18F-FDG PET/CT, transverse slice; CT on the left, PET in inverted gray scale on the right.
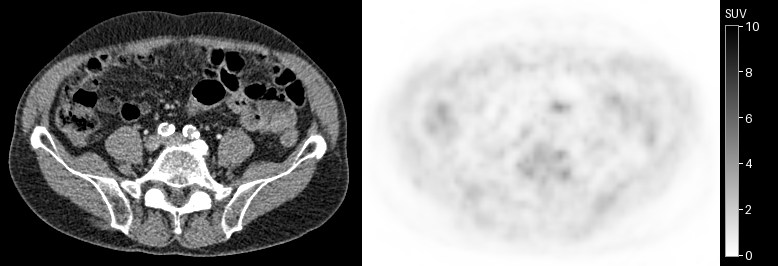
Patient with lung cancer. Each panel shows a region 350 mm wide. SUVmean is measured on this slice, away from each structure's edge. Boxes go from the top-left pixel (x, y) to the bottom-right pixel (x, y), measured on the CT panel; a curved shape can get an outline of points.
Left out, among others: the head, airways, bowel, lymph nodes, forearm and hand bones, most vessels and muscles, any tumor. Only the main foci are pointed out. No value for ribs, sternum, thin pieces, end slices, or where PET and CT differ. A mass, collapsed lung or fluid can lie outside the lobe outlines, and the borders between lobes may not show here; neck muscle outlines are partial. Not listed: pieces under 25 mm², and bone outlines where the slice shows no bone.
Pelvic level.
Outlined structures:
- Left deep back muscles: (185, 213) to (220, 244); SUVmean 1.1
- Right deep back muscles: (134, 209) to (170, 243); SUVmean 1.0
- Right gluteus maximus: (90, 221) to (104, 229)
- Left gluteus medius: outline (307, 159) (315, 162) (315, 169) (306, 186) (272, 211) (248, 220) (248, 209) (262, 190) (289, 176); SUVmean 1.0
- Right gluteus medius: outline (37, 150) (46, 153) (74, 178) (89, 184) (103, 201) (106, 215) (94, 214) (57, 192) (42, 174) (36, 160); SUVmean 1.1
- Left psoas: (218, 130) to (250, 166); SUVmean 1.2
- Left iliacus: outline (299, 145) (295, 157) (280, 171) (241, 180) (247, 168) (261, 162) (278, 161); SUVmean 0.9
- Right psoas: (107, 127) to (141, 164); SUVmean 1.1
- Right iliacus: (59, 147) to (112, 174); SUVmean 1.1
- Left ilium: outline (311, 135) (320, 135) (326, 144) (321, 157) (307, 158) (289, 174) (264, 184) (247, 204) (241, 228) (227, 238) (222, 228) (222, 216) (234, 193) (242, 184) (283, 172); SUVmean 1.6
- Right ilium: outline (36, 125) (46, 128) (56, 149) (71, 165) (90, 175) (117, 182) (132, 213) (127, 234) (111, 226) (108, 205) (89, 180) (71, 172) (43, 147) (31, 144) (31, 133); SUVmean 1.6
- Sacrum: (121, 181) to (140, 198) and (214, 187) to (232, 200)
- Vertebra: (138, 141) to (220, 189) and outline (159, 196) (174, 209) (183, 209) (193, 196) (206, 204) (207, 208) (182, 212) (178, 216) (180, 232) (176, 232) (172, 212) (147, 204); SUVmean 2.4